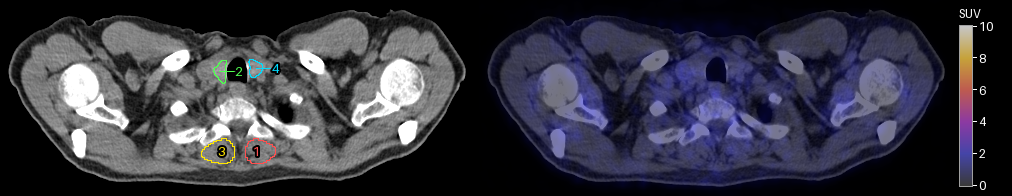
FDG PET/CT, axial slice; CT on the left, PET fused with CT on the right.
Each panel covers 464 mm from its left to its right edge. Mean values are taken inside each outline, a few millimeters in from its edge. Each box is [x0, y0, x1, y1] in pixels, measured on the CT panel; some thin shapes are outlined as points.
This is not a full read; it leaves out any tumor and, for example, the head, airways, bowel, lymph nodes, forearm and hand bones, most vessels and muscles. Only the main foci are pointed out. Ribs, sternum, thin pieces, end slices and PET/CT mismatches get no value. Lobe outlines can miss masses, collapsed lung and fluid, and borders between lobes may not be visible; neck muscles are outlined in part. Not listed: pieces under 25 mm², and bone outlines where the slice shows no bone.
The slice passes through the thoracic inlet.
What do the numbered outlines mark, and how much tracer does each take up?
1: left deep back muscles, SUVmean 1.1
2: right thyroid lobe
3: right deep back muscles, SUVmean 0.9
4: left thyroid lobe
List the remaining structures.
Left clavicle: [298, 51, 325, 75]; SUVmean 0.4
Right clavicle: [162, 50, 189, 70]; SUVmean 0.4
Left humerus: [379, 59, 424, 108]; SUVmean 0.6
Right humerus: [58, 64, 100, 110]; SUVmean 0.4
Left scapula: [352, 90, 398, 125] and [398, 121, 418, 143]; SUVmean 0.8
Right scapula: [76, 93, 127, 127] and [71, 129, 85, 156]; SUVmean 1.1
Vertebrae (parts of two levels): [221, 98, 255, 120] and [248, 121, 274, 139] and [201, 124, 229, 145]; SUVmean 1.3
Right ribs: [171, 101, 187, 114] and [214, 108, 219, 115] and [170, 128, 205, 142]
Left ribs: [290, 95, 301, 103] and outline 259,113 288,126 306,126 307,131 301,137 287,136 283,130 264,120